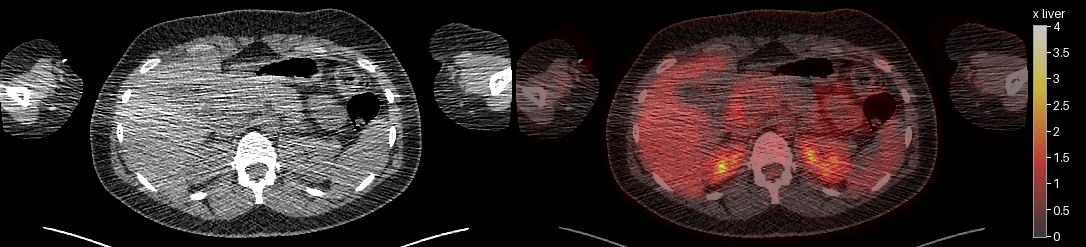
[18F]FDG PET/CT, axial view; CT on the left, PET fused with CT on the right.
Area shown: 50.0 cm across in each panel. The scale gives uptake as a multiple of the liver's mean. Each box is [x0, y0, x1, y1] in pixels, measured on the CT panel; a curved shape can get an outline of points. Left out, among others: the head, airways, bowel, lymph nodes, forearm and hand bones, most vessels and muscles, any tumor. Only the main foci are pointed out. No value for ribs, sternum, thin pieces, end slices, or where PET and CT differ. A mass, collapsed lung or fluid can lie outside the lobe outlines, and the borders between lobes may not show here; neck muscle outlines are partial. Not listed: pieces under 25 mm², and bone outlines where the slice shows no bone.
Abdomen.
Outlined structures:
- Gallbladder: [173, 90, 198, 108]
- Left kidney: [284, 136, 334, 182]; about 1.4 x liver
- Right kidney: [187, 144, 226, 182]; about 1.7 x liver
- Liver: [124, 57, 268, 195]; mean uptake on this slice 0.9 times the whole liver's mean
- Pancreas: [224, 84, 315, 132] and [327, 135, 340, 146]; about 0.5 x liver
- Spleen: [327, 120, 387, 192]; about 0.7 x liver
- Stomach with its contents: [249, 55, 324, 89]; about 0.2 x liver
- Aorta: [259, 115, 280, 134]; about 0.7 x liver
- IVC: [215, 115, 244, 135]; about 0.9 x liver
- Left paraspinal muscles: [264, 182, 319, 215]; about 0.2 x liver
- Right paraspinal muscles: [197, 184, 253, 217]; about 0.2 x liver
- Left humerus: [489, 68, 511, 95]; about 0.2 x liver
- Right humerus: [6, 86, 30, 106]; about 0.2 x liver
- Vertebrae (parts of two levels): [235, 131, 274, 181] and [241, 179, 273, 203]; about 0.9 x liver
- Right ribs: [141, 59, 159, 72] and [123, 90, 130, 101] and [117, 125, 122, 141] and [138, 175, 156, 190] and [191, 193, 205, 198]
- Left ribs: [358, 59, 373, 70] and [386, 88, 393, 101] and [389, 127, 394, 144] and [357, 175, 373, 189] and [308, 188, 322, 195]
On PET there is increased uptake at [291, 151, 298, 161], in or next to the left kidney (up to 2.6 x liver). Increased uptake in or close to the right kidney lies at [201, 160, 210, 173]; up to 3.0 x liver.